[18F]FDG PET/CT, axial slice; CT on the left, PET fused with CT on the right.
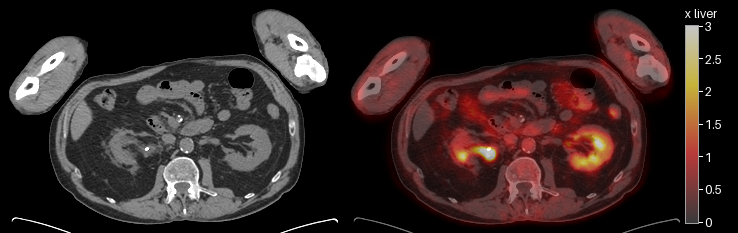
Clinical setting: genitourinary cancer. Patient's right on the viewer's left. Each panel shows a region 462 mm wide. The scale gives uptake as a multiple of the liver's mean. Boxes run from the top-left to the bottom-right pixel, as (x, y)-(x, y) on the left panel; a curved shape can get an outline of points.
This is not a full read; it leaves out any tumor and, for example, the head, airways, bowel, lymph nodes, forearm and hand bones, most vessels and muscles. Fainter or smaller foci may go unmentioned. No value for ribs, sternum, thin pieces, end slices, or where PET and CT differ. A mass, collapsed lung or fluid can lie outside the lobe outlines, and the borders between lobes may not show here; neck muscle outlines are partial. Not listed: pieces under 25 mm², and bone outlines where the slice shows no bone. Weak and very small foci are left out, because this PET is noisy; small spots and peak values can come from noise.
Abdominal level.
On this slice:
- Left kidney: (224, 124)-(270, 171); mean uptake 1.7 times the liver's
- Right kidney: (110, 130)-(134, 164); mean uptake 1.3 times the liver's
- Liver: (70, 101)-(91, 140)
- Aorta: (179, 138)-(192, 152); mean uptake 1.0 times the liver's
- Inferior vena cava: (161, 134)-(175, 143)
- Left deep back muscles: (189, 195)-(236, 217); mean uptake 0.5 times the liver's
- Right deep back muscles: (126, 200)-(180, 218); mean uptake 0.4 times the liver's
- Left psoas: (200, 160)-(211, 185); mean uptake 0.3 times the liver's
- Right psoas: (156, 168)-(162, 188)
- Vertebra: (163, 158)-(216, 203); mean uptake 0.7 times the liver's
- Right rib: (106, 198)-(114, 201)
- Left ribs: (289, 122)-(294, 135) and (272, 172)-(280, 181) and (246, 194)-(253, 197)
On PET there is increased uptake at (237, 155)-(255, 164) and (251, 137)-(263, 150), in or next to the left kidney (brightest of these: peak over 3 x liver, where the scale ends). Increased uptake in or close to the right kidney lies at (117, 153)-(123, 159); peak uptake 2.8 times the liver's mean.
Further areas of uptake in the abdomen or pelvis: (133, 147)-(153, 159); peak over 3 x liver, where the scale ends.